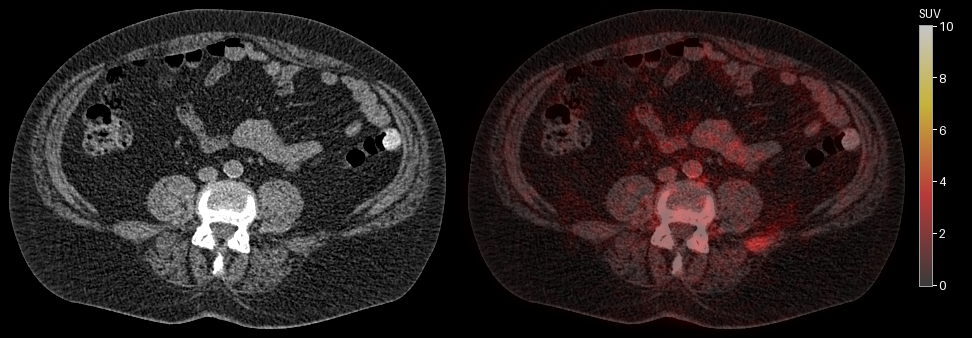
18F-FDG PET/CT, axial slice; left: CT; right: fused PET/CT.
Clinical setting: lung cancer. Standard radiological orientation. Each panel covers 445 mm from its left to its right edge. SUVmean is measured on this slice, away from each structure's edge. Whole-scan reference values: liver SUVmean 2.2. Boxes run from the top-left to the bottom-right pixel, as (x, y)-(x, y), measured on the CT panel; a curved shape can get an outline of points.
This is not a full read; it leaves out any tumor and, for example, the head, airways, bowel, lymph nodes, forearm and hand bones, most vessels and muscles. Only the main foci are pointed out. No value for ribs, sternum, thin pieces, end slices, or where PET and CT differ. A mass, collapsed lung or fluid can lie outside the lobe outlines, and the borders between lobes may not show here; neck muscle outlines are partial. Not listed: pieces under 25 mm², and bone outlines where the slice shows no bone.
The slice passes through the abdomen.
Aorta, (224, 159)-(243, 177), SUVmean about 2.2, similar to the liver. The inferior vena cava is at (198, 167)-(217, 180), SUVmean about 1.5, below the liver. Left deep back muscles, (227, 247)-(289, 292), SUVmean about 0.9. Right deep back muscles (147, 243)-(211, 286): SUVmean about 0.7. Left psoas, (259, 181)-(300, 231), SUVmean about 1.0. Right psoas (150, 176)-(194, 223): SUVmean about 1.0. Vertebrae (parts of two levels), outline (204, 193) (209, 193) (206, 198) (209, 209) (234, 209) (238, 212) (245, 208) (247, 198) (251, 196) (255, 215) (246, 226) (248, 252) (241, 251) (241, 244) (235, 237) (239, 227) (231, 221) (210, 221) (211, 232) (202, 235) (198, 243) (192, 242) (202, 223) (199, 202) and (199, 235)-(214, 248) and (229, 239)-(238, 249) and (213, 256)-(221, 271), SUVmean about 1.7.